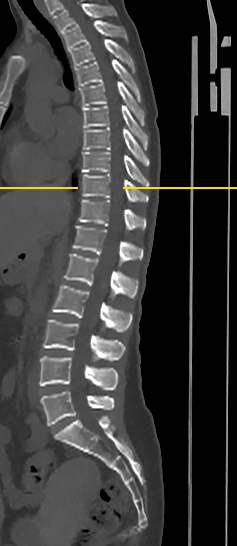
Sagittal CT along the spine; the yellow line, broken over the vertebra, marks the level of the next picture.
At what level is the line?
The slice is at T10.
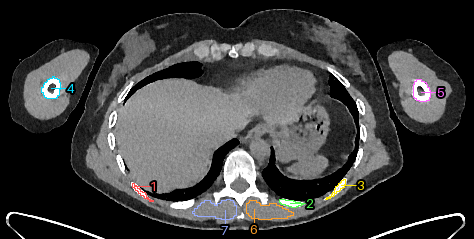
Axial CT, soft-tissue window.
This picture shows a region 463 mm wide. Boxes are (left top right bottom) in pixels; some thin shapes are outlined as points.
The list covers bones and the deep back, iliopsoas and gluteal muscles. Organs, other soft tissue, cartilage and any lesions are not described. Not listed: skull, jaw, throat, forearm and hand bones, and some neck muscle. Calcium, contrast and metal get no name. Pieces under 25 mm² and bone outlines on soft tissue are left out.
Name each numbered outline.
1: right rib 9
2: left rib 10
3: left rib 9
4: right humerus
5: left humerus
6: left paraspinal muscles
7: right paraspinal muscles
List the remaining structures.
T10: (214 149 267 205)
Left rib 5: (329 68 348 87)
Left rib 6: (357 99 364 113)
Left rib 7: (360 125 365 141)
Left rib 8: (354 149 362 167)
Right rib 5: (118 83 131 102)
Right rib 6: (109 112 116 127)
Right rib 7: (107 134 114 148)
Right rib 8: (117 155 123 173)
Right rib 10: (171 199 197 207)